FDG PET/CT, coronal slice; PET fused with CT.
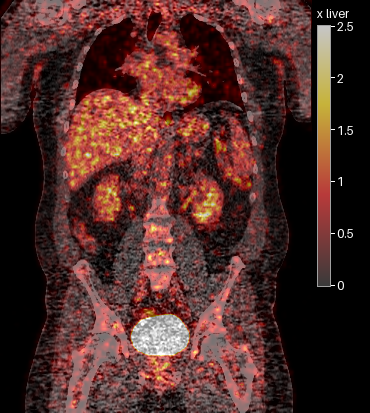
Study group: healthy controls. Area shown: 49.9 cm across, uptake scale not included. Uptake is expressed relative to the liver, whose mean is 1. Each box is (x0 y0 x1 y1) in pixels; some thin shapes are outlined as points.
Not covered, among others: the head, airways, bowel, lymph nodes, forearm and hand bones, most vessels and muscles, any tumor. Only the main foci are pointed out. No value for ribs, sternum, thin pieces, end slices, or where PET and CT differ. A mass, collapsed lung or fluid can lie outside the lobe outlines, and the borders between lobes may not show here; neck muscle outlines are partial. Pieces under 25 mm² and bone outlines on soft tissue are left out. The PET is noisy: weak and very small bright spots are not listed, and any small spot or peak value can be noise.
The plane lies in the middle of the trunk.
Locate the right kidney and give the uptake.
At (91 176 120 222); about 1.1 x liver.
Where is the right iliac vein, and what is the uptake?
At (136 274 144 298); about 0.7 x liver.
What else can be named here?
Left atrium: (141 67 182 99); about 0.9 x liver
Left gluteus minimus: (223 293 241 343); about 0.3 x liver
Stomach with its contents: (180 113 210 144); about 0.9 x liver
Pancreas: (194 152 204 159)
Left scapula: outline 232,0 253,0 257,14 263,19 261,24 257,24 252,20 246,6 235,5; about 0.4 x liver
Aorta: (155 146 172 194) and (158 35 178 49); about 0.8 x liver
Left adrenal: (179 155 186 166)
Heart muscle: (182 89 196 102); up to 2.2 x liver
Right scapula: outline 72,0 85,0 85,2 80,9 74,9 69,6 64,22 58,25 57,22 63,14 63,4 67,3 67,5 70,6; about 0.5 x liver
Left iliopsoas muscle: (172 217 227 311); about 0.2 x liver
IVC: (132 139 150 181) and (140 95 158 125); about 0.8 x liver
Bladder: (138 335 180 349); peak above the display maximum of 2.5 x liver
Right iliopsoas muscle: (91 218 142 314); about 0.1 x liver
Left ischiopubic ramus: (172 371 181 383)
Left acetabulum: (199 354 203 359)
Upper lobe of the left lung: (180 18 239 97); about 0.3 x liver
Right femur: (66 334 118 412); about 0.4 x liver
Left iliac bone and acetabulum: outline 232,256 237,256 243,267 229,287 221,312 221,323 225,333 223,337 208,337 203,342 199,340 196,343 198,353 194,358 190,358 193,335 199,323 200,315 211,304 226,282; about 0.6 x liver
Liver: (65 89 160 191); here 1.1 times the whole liver's mean
Right ischiopubic ramus: (138 372 144 384)
Left humerus: (255 0 279 20); about 0.3 x liver
Right gluteus minimus: (75 284 93 343); about 0.2 x liver
Left gluteus medius: (232 272 257 342); about 0.2 x liver
Spleen: (225 116 251 178); about 0.8 x liver
Right iliac bone and acetabulum: outline 80,259 83,259 88,264 93,288 106,303 107,307 119,318 121,329 126,335 126,345 128,346 128,356 126,358 122,355 119,343 117,345 109,337 94,336 92,331 96,321 94,305 88,291 73,270 74,265; about 0.5 x liver
Left kidney: (192 173 223 225); about 1.3 x liver
Vertebrae (parts of four levels): (146 199 168 217) and (143 223 171 241) and (143 246 173 264) and (144 268 173 289); about 0.8 x liver
Pulmonary artery: (132 53 154 66) and (168 50 187 61); about 0.9 x liver
Upper lobe of the right lung: (82 19 134 69); about 0.2 x liver
Left iliac vein: (171 277 182 302)
Right ribs: (112 16 121 22) and (94 29 100 34) and (83 47 88 52) and (77 63 81 69) and (73 81 76 88) and (69 100 74 109) and (63 122 67 131) and (61 148 64 154) and (63 171 67 178)
Right humerus: (34 0 62 25); about 0.3 x liver
Right gluteus medius: (57 277 79 350); about 0.2 x liver
Left femur: (200 334 256 412); about 0.4 x liver
Lower lobe of the right lung: (76 82 134 103); about 0.3 x liver
Middle lobe of the right lung: (79 67 132 85); about 0.2 x liver
Left ribs: (194 15 206 21) and (216 26 222 31) and (229 42 232 49) and (233 59 237 65) and (236 75 241 82) and (241 92 246 100) and (247 111 251 121) and (251 136 255 144) and (253 164 256 172) and (249 193 254 198)
Portal or splenic vein: (186 149 195 156)
Lower lobe of the left lung: outline 201,95 208,98 240,98 243,110 233,103 221,100 220,102 203,104 184,112 185,108 193,105
Increased uptake in or close to the bladder lies at (131 315 188 355); peak above the display maximum of 2.5 x liver. Increased uptake in or close to the left kidney lies at (197 212 209 217), (208 193 210 195) and (210 202 214 205); highest among them: peak above the display maximum of 2.5 x liver. On PET there is increased uptake at (108 189 110 192), in or next to the right kidney (up to 2.4 x liver). The bladder's area of uptake on PET is larger than its outline on the CT.